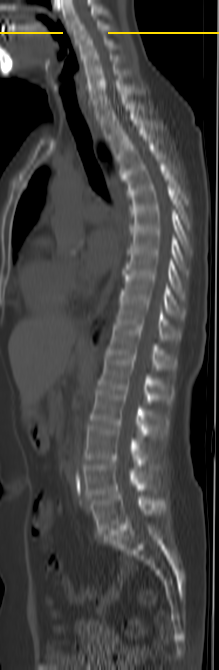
Sagittal CT along the spine; the yellow line, broken over the vertebra, marks the level of the next picture.
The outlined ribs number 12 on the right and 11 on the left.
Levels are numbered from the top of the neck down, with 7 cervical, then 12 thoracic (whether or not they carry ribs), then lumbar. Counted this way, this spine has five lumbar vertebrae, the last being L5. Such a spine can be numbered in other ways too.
Level: C3.
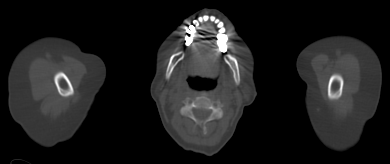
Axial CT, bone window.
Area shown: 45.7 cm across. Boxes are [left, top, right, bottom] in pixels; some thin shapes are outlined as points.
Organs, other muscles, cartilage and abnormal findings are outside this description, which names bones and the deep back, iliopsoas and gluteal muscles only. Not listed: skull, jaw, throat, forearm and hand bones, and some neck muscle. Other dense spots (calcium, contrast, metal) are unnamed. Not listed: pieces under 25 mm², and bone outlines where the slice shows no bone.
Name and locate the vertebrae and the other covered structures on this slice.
[{"structure": "C3 vertebra", "location": "[180, 96, 222, 133]"}, {"structure": "left humerus", "location": "[328, 72, 343, 98]"}, {"structure": "right humerus", "location": "[53, 70, 73, 96]"}]